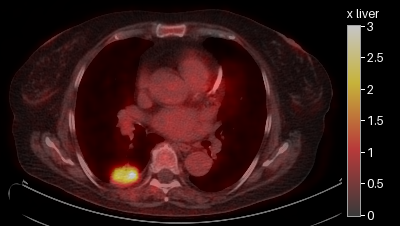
18F-FDG PET/CT, axial view; fused image.
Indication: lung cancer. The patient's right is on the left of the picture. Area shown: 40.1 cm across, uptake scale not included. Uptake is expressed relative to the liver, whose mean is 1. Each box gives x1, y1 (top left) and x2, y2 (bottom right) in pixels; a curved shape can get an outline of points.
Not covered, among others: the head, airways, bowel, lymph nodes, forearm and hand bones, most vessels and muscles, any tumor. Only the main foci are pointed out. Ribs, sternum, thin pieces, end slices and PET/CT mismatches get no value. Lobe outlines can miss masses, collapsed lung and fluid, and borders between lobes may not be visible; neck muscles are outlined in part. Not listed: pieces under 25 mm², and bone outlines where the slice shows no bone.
Chest.
Outlined structures:
- Lower lobe of the left lung: x1=190 y1=140 x2=254 y2=192; about 0.3 x liver
- Lower lobe of the right lung: x1=83 y1=130 x2=162 y2=180; about 0.4 x liver
- Middle lobe of the right lung: x1=94 y1=55 x2=138 y2=133
- Upper lobe of the left lung: x1=205 y1=39 x2=265 y2=153; about 0.3 x liver
- Upper lobe of the right lung: outline 129,39 151,43 126,64 120,80 107,86 94,99 93,121 102,134 81,149 75,122 81,79 104,48 115,41; about 0.2 x liver
- Left atrium: x1=154 y1=108 x2=198 y2=137; about 0.8 x liver
- Right atrium: x1=138 y1=71 x2=149 y2=91
- Right ventricle: x1=176 y1=55 x2=209 y2=87; about 0.7 x liver
- Aorta: x1=150 y1=72 x2=187 y2=103 and x1=185 y1=152 x2=211 y2=176; about 0.7 x liver
- Pulmonary artery: x1=215 y1=145 x2=220 y2=150
- Left paraspinal muscles: x1=170 y1=190 x2=197 y2=202
- Right paraspinal muscles: x1=131 y1=187 x2=161 y2=200; about 0.6 x liver
- Left scapula: x1=263 y1=144 x2=287 y2=166
- Right scapula: x1=45 y1=138 x2=72 y2=164
- Sternum: x1=156 y1=25 x2=184 y2=37
- Vertebra: x1=152 y1=146 x2=177 y2=173 and x1=150 y1=181 x2=180 y2=192; about 0.8 x liver
- Right ribs: x1=75 y1=68 x2=83 y2=87 and x1=70 y1=113 x2=74 y2=132 and x1=78 y1=155 x2=99 y2=187
- Left ribs: x1=262 y1=74 x2=269 y2=94 and x1=265 y1=117 x2=270 y2=134 and x1=231 y1=158 x2=257 y2=191
Focal uptake in the chest, right of the midline, at x1=112 y1=166 x2=138 y2=183: peak above the display maximum of 3 x liver.